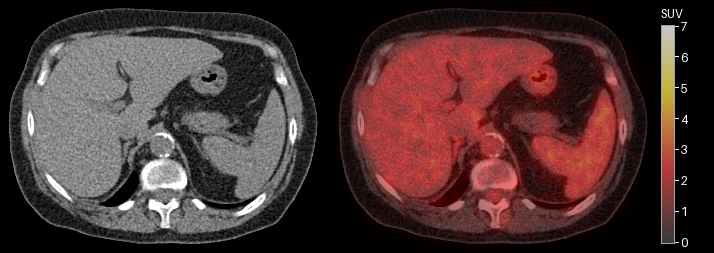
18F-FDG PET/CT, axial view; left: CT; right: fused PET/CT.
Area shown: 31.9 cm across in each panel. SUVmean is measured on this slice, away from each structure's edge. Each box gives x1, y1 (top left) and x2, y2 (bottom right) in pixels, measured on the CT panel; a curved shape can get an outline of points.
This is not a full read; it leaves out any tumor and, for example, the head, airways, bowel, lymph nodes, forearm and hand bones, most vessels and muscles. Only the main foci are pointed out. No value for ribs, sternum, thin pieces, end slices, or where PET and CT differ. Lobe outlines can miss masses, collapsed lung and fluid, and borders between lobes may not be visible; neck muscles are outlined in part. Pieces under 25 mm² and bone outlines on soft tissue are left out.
Level of the lung bases and upper abdomen.
| Structure | Location | Uptake |
|---|---|---|
| left adrenal gland | x1=190 y1=134 x2=202 y2=153 | - |
| right adrenal gland | x1=121 y1=140 x2=132 y2=163 | - |
| liver | x1=35 y1=35 x2=222 y2=196 | SUVmean 2.1 |
| right lower lobe | outline 133,174 137,180 131,193 117,204 106,205 107,201 111,200 121,190 | - |
| pancreas | x1=183 y1=111 x2=223 y2=130 | SUVmean 1.2, below the liver |
| spleen | x1=203 y1=89 x2=285 y2=197 | SUVmean 2.6, above the liver |
| stomach | x1=190 y1=64 x2=226 y2=94 | SUVmean 2.4, similar to the liver |
| aorta | x1=150 y1=134 x2=174 y2=154 | SUVmean 2.2, similar to the liver |
| inferior vena cava | x1=116 y1=123 x2=142 y2=137 | SUVmean 1.7, below the liver |
| portal and splenic vein | x1=206 y1=118 x2=228 y2=131 and x1=110 y1=101 x2=123 y2=111 | - |
| left deep back muscles | x1=172 y1=205 x2=226 y2=231 | SUVmean 0.9 |
| right deep back muscles | x1=101 y1=208 x2=159 y2=230 | SUVmean 0.8 |
| vertebrae (parts of two levels) | x1=141 y1=160 x2=163 y2=188 and x1=166 y1=174 x2=186 y2=188 and x1=149 y1=198 x2=154 y2=208 and x1=152 y1=201 x2=177 y2=227 | - |
| right ribs | x1=38 y1=72 x2=45 y2=83 and x1=27 y1=112 x2=32 y2=133 and x1=47 y1=174 x2=66 y2=195 and x1=118 y1=201 x2=132 y2=209 | - |
| left ribs | x1=277 y1=74 x2=286 y2=83 and x1=290 y1=118 x2=296 y2=142 and x1=238 y1=192 x2=265 y2=214 and x1=194 y1=200 x2=204 y2=208 | - |